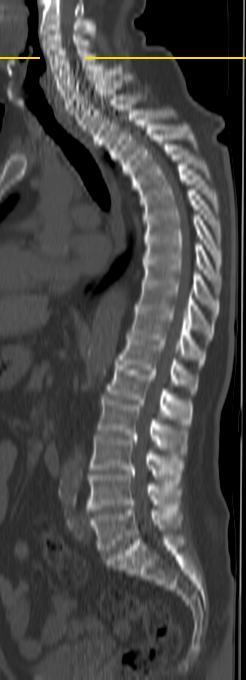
Sagittal CT along the spine; the yellow line, broken over the vertebra, marks the level of the next picture.
The slice is at C4.
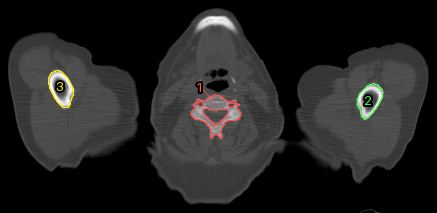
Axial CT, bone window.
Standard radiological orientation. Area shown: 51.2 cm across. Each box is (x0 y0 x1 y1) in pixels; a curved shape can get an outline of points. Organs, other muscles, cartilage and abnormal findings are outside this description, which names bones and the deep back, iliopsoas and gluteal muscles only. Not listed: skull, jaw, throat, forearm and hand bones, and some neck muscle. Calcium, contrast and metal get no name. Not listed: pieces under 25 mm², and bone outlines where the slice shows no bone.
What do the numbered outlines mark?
1: C4 vertebra
2: left humerus
3: right humerus